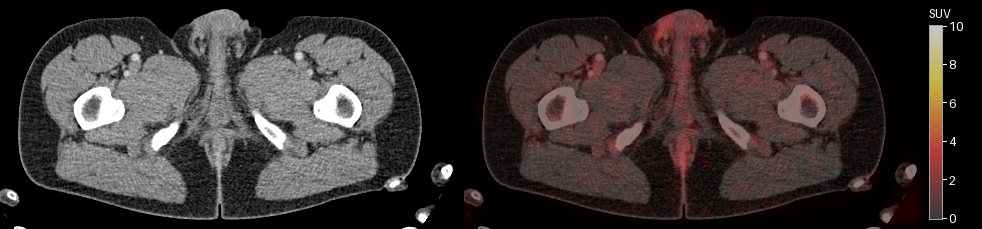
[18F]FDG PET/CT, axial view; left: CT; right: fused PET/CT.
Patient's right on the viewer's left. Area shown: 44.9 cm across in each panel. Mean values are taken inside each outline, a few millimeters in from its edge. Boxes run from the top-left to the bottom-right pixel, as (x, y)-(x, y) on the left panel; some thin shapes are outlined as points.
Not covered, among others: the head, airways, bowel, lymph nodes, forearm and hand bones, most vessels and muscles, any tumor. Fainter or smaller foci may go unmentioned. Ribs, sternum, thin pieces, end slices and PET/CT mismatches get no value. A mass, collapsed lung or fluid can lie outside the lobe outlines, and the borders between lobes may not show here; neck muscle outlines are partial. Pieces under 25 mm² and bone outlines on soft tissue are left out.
Pelvic level.
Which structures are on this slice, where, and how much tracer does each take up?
[{"structure": "left gluteus maximus", "location": "(261, 141)-(374, 197)", "uptake": "SUVmean about 0.4"}, {"structure": "right gluteus maximus", "location": "(59, 143)-(181, 199)", "uptake": "SUVmean about 0.5"}, {"structure": "left inferior pubic (ischiopubic) ramus and ischium", "location": "outline (253, 111) (283, 132) (286, 138) (283, 147) (276, 147) (259, 130)", "uptake": "SUVmean about 0.8"}, {"structure": "right inferior pubic (ischiopubic) ramus and ischium", "location": "(152, 123)-(177, 150)"}, {"structure": "left femur", "location": "(314, 85)-(361, 126)", "uptake": "SUVmean about 0.9"}, {"structure": "right femur", "location": "(74, 87)-(123, 129)", "uptake": "SUVmean about 0.8"}]